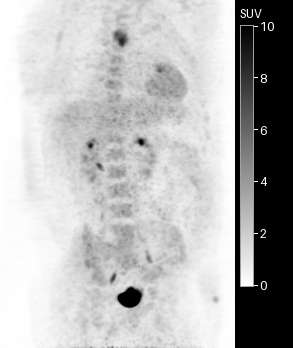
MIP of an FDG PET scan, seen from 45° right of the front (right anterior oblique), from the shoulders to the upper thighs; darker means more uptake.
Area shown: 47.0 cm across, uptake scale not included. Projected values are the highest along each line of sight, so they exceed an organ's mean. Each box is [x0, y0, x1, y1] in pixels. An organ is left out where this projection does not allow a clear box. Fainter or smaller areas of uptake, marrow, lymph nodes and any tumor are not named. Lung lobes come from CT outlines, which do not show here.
Heart [113, 49, 189, 102]: peak SUV 6.4 in this picture. Liver, [58, 96, 179, 176], projected value about SUV 2.6. The left kidney is at [125, 122, 162, 186], peak above SUV 10, the top of the scale. Right kidney, [70, 127, 111, 189], peak SUV 9.4 in this picture. The urinary bladder is at [112, 284, 147, 312], peak above SUV 10, the top of the scale.
Focal uptake in the chest, right of the midline, at [110, 27, 129, 48]: peak SUV 8.7 in this picture. A focus of increased uptake lies in the chest, left of the midline, at [117, 55, 128, 77]; peak SUV 4.0 in this picture. Focal uptake in the chest, left of the midline, at [118, 46, 123, 53]: peak SUV 3.6 in this picture. There is a focus of increased uptake in the chest, near the midline (peak SUV 3.1 in this picture), at [120, 22, 126, 27].
Further increased uptake at [109, 272, 117, 284] and [145, 254, 153, 263] (brightest of these: peak SUV 8.0 in this picture) lies outside the named organs, though on this projection it may overlap them.